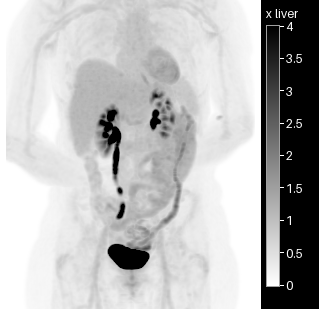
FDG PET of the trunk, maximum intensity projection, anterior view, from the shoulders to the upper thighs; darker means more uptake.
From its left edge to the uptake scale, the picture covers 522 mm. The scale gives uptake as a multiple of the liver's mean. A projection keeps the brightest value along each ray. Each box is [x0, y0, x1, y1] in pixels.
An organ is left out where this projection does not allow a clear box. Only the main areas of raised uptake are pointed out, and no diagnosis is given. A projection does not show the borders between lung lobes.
[{"structure": "heart", "location": "[113, 36, 179, 88]", "uptake": "peak uptake 1.7 times the liver's mean"}, {"structure": "liver", "location": "[67, 60, 167, 159]", "uptake": "projected value about 1.1 x the liver's mean"}, {"structure": "spleen", "location": "[154, 74, 198, 119]", "uptake": "projected value about 0.8 x the liver's mean"}, {"structure": "left kidney", "location": "[147, 84, 180, 149]", "uptake": "peak above 4 times the liver's mean, the top of the scale"}, {"structure": "right kidney", "location": "[89, 100, 123, 160]", "uptake": "peak above 4 times the liver's mean, the top of the scale"}, {"structure": "urinary bladder", "location": "[106, 244, 149, 270]", "uptake": "peak above 4 times the liver's mean, the top of the scale"}]
Further increased uptake at [115, 201, 125, 219], [130, 244, 150, 250] and [116, 186, 122, 194] (brightest of these: peak above 4 times the liver's mean, the top of the scale) lies outside the named organs, though on this projection it may overlap them. There is also increased uptake at [111, 148, 119, 180] on this projection (peak above 4 times the liver's mean, the top of the scale).